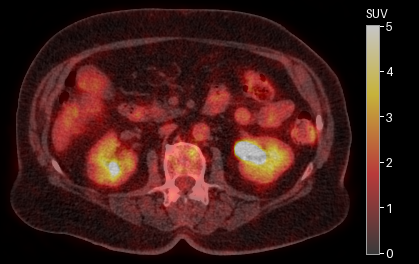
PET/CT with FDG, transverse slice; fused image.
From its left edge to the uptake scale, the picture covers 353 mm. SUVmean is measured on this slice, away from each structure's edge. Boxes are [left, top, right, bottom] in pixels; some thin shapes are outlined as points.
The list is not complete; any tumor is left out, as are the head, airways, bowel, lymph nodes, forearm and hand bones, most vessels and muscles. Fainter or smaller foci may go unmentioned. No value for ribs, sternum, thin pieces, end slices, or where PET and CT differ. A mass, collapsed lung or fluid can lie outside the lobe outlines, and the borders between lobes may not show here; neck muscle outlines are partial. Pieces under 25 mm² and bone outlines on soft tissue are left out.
Abdominal level.
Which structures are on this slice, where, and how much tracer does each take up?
| Structure | Location | Uptake |
|---|---|---|
| gallbladder | [77, 66, 112, 97] | SUVmean about 1.8 |
| left kidney | [237, 137, 293, 183] | SUVmean about 2.9 |
| right kidney | [87, 130, 136, 185] | SUVmean about 2.8 |
| liver | [50, 93, 99, 149] | SUVmean about 1.7 |
| pancreas | [148, 101, 181, 122] | SUVmean about 1.1 |
| aorta | [193, 123, 209, 140] | SUVmean about 1.9 |
| inferior vena cava | [159, 124, 175, 134] | - |
| left deep back muscles | [191, 192, 253, 231] | SUVmean about 0.7 |
| right deep back muscles | [113, 197, 181, 228] | SUVmean about 0.7 |
| left psoas | [211, 149, 223, 180] | - |
| right psoas | [147, 152, 159, 183] | - |
| vertebrae (parts of two levels) | [148, 143, 218, 205] and [190, 190, 199, 199] and [173, 193, 178, 200] | SUVmean about 2.0 |
| right rib | [53, 160, 61, 172] | - |
| left ribs | [316, 115, 321, 128] and [302, 163, 312, 179] | - |
On PET there is increased uptake at [235, 141, 267, 164] and [271, 152, 277, 158], in or next to the left kidney (brightest of these: peak over SUV 5, where the scale ends). On PET there is increased uptake at [104, 161, 119, 177], in or next to the right kidney (peak over SUV 5, where the scale ends).